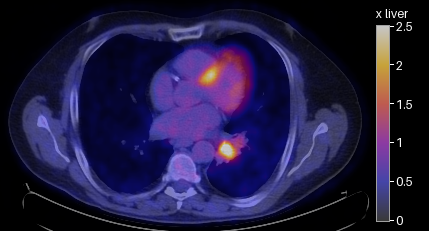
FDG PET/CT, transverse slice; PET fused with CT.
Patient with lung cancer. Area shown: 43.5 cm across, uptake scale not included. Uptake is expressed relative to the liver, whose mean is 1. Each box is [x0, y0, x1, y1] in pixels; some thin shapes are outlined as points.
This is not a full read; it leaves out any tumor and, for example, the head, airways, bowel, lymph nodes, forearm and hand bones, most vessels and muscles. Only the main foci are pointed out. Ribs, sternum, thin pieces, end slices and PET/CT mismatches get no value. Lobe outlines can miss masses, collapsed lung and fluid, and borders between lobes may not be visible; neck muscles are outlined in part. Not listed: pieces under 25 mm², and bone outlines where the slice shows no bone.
Thoracic level.
Structures:
- Left lower lobe: [208, 121, 288, 195]; mean uptake 0.4 times the liver's
- Right lower lobe: [84, 113, 172, 193]; mean uptake 0.3 times the liver's
- Right middle lobe: [80, 35, 181, 125]; mean uptake 0.2 times the liver's
- Left upper lobe: [219, 34, 289, 133]; mean uptake 0.3 times the liver's
- Right upper lobe: [143, 40, 149, 42]
- Myocardium: [201, 66, 242, 108]; mean uptake 1.1 times the liver's
- Left atrium: [158, 104, 217, 139]; mean uptake 0.7 times the liver's
- Right atrium: [148, 71, 172, 109]; mean uptake 0.6 times the liver's
- Right ventricle: [173, 50, 217, 83]; mean uptake 0.8 times the liver's
- Aorta: [175, 82, 198, 106] and [191, 140, 213, 162]; mean uptake 0.7 times the liver's
- Left deep back muscles: [184, 197, 219, 212]; mean uptake 0.4 times the liver's
- Right deep back muscles: [142, 195, 174, 211]; mean uptake 0.4 times the liver's
- Left scapula: outline 321,123 326,125 326,130 315,136 310,153 295,170 289,173 308,153 312,145 313,134
- Right scapula: [37, 115, 68, 160]
- Sternum: [171, 25, 201, 40]
- Vertebrae (parts of two levels): [167, 155, 195, 181] and [165, 190, 195, 200] and [177, 201, 181, 208]
- Right ribs: [84, 40, 103, 59] and [70, 91, 77, 125] and outline 75,148 79,149 83,155 89,175 98,189 89,181 84,173 76,155
- Left ribs: [272, 43, 292, 83] and outline 294,132 287,162 281,175 278,177 287,141 290,134 and [233, 195, 259, 206]
Focal uptake in the chest, left of the midline, next to the left lower lobe, at [218, 141, 236, 159]: peak above 2.5 times the liver's mean, the top of the scale.